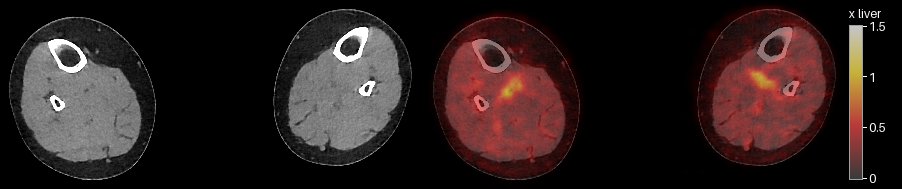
[18F]FDG PET/CT, transverse slice; CT on the left, PET fused with CT on the right.
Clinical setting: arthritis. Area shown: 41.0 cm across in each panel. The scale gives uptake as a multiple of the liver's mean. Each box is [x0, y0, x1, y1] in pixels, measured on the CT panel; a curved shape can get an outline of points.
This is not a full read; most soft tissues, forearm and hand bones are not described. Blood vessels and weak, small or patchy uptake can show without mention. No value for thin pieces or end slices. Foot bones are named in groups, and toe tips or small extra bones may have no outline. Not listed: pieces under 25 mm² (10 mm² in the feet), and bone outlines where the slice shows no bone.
Lower legs.
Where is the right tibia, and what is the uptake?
At [48, 38, 87, 72]; about 0.1 x liver.
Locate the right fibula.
At [51, 95, 63, 110].
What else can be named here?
Left tibia: [333, 25, 369, 61]; about 0.1 x liver
Left fibula: [359, 79, 375, 95]